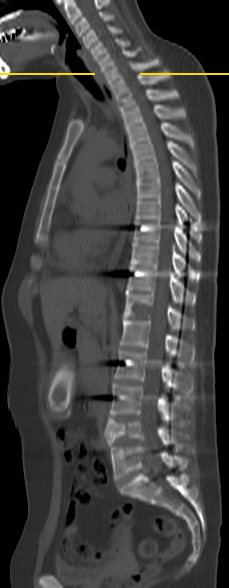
Sagittal CT along the spine; the yellow line, broken over the vertebra, marks the level of the next picture.
The line runs through the body of C7.
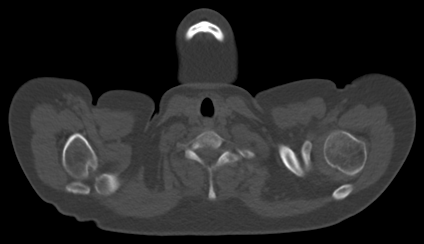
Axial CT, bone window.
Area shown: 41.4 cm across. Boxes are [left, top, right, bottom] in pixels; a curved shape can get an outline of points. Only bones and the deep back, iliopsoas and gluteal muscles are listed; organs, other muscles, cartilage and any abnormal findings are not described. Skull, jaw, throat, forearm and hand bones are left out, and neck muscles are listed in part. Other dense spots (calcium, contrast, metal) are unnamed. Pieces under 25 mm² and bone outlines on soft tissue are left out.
The C7 vertebra is at outline 205,131 214,131 224,140 217,147 202,146 192,149 201,159 200,163 194,158 186,157 185,150 177,144 188,144. The part of T1 is at [217, 151, 241, 166] and [209, 173, 214, 198]. Left 1st rib at [238, 150, 253, 157]. Left clavicle at [279, 145, 305, 177]. Right clavicle at [95, 174, 120, 193]. The left humerus is at [324, 131, 366, 175]. The right humerus is at [62, 132, 98, 180]. Left scapula: outline 307,142 310,144 309,159 311,163 315,167 326,165 330,168 328,172 316,169 306,175 301,161 302,148 and [333, 184, 352, 199]. The right scapula is at [67, 180, 89, 194]. The left deep back muscles are at [217, 165, 241, 194]. The right deep back muscles are at [177, 162, 204, 190].